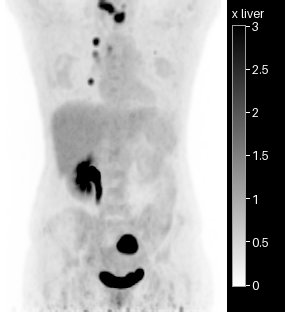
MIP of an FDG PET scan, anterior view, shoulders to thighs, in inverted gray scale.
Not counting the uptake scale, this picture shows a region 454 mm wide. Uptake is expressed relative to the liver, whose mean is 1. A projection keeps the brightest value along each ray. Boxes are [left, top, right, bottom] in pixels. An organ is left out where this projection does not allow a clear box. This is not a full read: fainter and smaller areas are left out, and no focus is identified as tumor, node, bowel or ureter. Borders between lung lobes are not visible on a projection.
Liver, [50, 102, 157, 177], projected value about 1.1 x the liver's mean. The spleen is at [130, 110, 176, 157], projected value about 0.7 x the liver's mean. Right kidney, [64, 149, 100, 200], peak above 3 times the liver's mean, the top of the scale. Urinary bladder [96, 266, 144, 290]: peak above 3 times the liver's mean, the top of the scale.
An area of increased uptake lies in the chest, near the midline, covering [96, 0, 125, 22]; peak above 3 times the liver's mean, the top of the scale. There is a focus of increased uptake in the right lung field, in or next to the right upper lobe (peak above 3 times the liver's mean, the top of the scale), at [92, 36, 100, 45]. Focal uptake in the right lung field, in or next to the right middle lobe, at [87, 77, 93, 84]: peak uptake 2.8 times the liver's mean. There is a focus of increased uptake in the right lung field, in or next to the right upper lobe (peak uptake 1.8 times the liver's mean), at [92, 52, 97, 57].
There is also increased uptake at [115, 234, 138, 255] on this projection (peak above 3 times the liver's mean, the top of the scale).